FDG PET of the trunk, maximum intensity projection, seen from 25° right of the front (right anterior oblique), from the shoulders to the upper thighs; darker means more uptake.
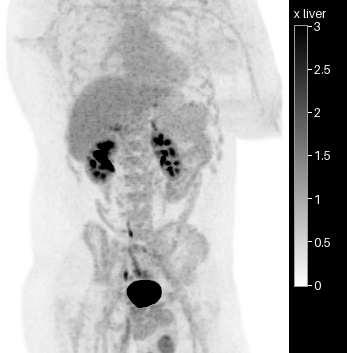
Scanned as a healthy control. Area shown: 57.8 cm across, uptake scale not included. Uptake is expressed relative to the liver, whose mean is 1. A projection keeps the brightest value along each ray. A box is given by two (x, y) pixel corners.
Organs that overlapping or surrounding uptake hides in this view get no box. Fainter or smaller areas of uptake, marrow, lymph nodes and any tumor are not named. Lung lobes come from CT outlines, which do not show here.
Liver (65, 75)-(174, 171): projected value about 1.3 x the liver's mean. Left kidney, (146, 126)-(186, 184), peak above 3 times the liver's mean, the top of the scale. The right kidney is at (82, 135)-(122, 189), peak above 3 times the liver's mean, the top of the scale. Urinary bladder, (123, 277)-(163, 308), peak above 3 times the liver's mean, the top of the scale.
Further increased uptake at (134, 268)-(141, 277) and (123, 271)-(128, 280) (brightest of these: peak uptake 2.8 times the liver's mean) lies outside the named organs, though on this projection it may overlap them.